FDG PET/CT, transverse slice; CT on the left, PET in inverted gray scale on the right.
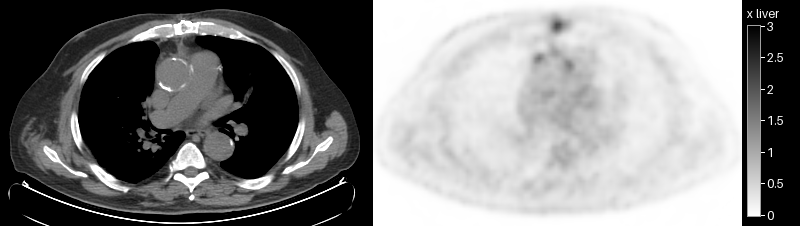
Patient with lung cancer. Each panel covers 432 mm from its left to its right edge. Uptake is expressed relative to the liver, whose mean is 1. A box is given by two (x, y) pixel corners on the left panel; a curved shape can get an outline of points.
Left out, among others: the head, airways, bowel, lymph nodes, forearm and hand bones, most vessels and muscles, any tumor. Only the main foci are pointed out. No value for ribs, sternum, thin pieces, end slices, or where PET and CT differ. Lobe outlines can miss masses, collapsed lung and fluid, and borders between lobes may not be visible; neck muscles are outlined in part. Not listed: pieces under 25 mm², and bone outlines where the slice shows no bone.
Chest.
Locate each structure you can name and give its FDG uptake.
The left lower lobe is at (221, 116)-(297, 179) and (229, 131)-(234, 136), mean uptake 0.3 times the liver's. Right lower lobe, (87, 117)-(184, 183), mean uptake 0.4 times the liver's. Right middle lobe: (122, 99)-(149, 124). The left upper lobe is at (198, 36)-(297, 122), mean uptake 0.3 times the liver's. Right upper lobe (79, 41)-(157, 143): mean uptake 0.2 times the liver's. The aorta is at (157, 58)-(188, 89) and (204, 131)-(234, 159), mean uptake 0.7 times the liver's. The pulmonary artery is at (156, 54)-(216, 127) and (239, 127)-(245, 133), mean uptake 0.8 times the liver's. Left deep back muscles, (196, 181)-(228, 198), mean uptake 0.5 times the liver's. Right deep back muscles (154, 182)-(187, 198): mean uptake 0.6 times the liver's. Left scapula at outline (329, 137) (331, 138) (331, 142) (325, 149) (317, 151) (302, 166) (289, 172) (284, 172) (286, 168) (307, 160) (317, 146). Right scapula at outline (46, 146) (53, 150) (61, 162) (67, 167) (74, 171) (81, 172) (85, 176) (77, 175) (61, 163) (52, 160) (44, 151) (44, 147). Sternum at (174, 21)-(199, 34). Vertebra (175, 143)-(204, 169) and outline (204, 173) (207, 174) (208, 177) (199, 181) (192, 190) (182, 181) (174, 178) (175, 175) (187, 179) (195, 178): mean uptake 0.9 times the liver's. The right ribs are at (81, 54)-(102, 81) and (71, 114)-(81, 149) and outline (94, 165) (115, 179) (119, 186) (127, 188) (127, 190) (120, 190) (107, 185) (93, 171) (92, 167) and (169, 165)-(174, 176). The left ribs are at (237, 35)-(253, 41) and outline (275, 54) (282, 58) (293, 71) (299, 85) (299, 91) (295, 88) (290, 76) and outline (300, 123) (303, 123) (300, 141) (294, 152) (287, 159) (290, 146) and (230, 176)-(271, 188).